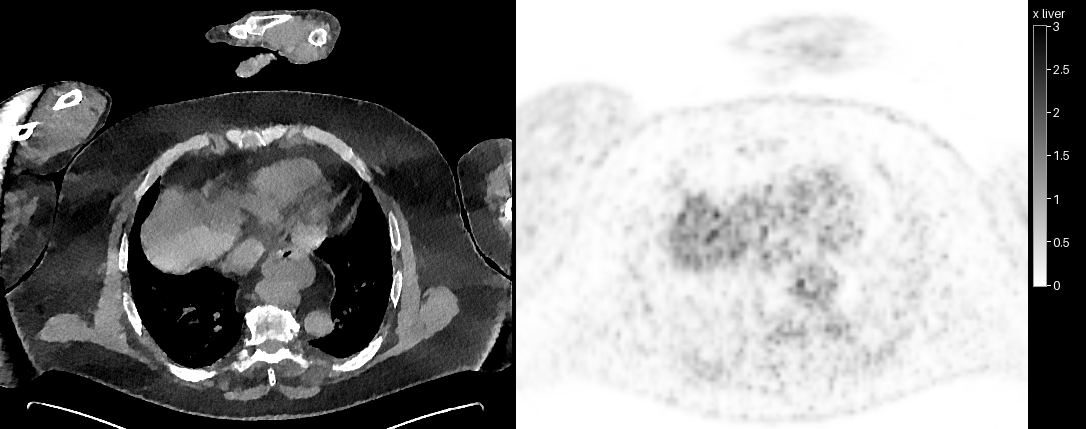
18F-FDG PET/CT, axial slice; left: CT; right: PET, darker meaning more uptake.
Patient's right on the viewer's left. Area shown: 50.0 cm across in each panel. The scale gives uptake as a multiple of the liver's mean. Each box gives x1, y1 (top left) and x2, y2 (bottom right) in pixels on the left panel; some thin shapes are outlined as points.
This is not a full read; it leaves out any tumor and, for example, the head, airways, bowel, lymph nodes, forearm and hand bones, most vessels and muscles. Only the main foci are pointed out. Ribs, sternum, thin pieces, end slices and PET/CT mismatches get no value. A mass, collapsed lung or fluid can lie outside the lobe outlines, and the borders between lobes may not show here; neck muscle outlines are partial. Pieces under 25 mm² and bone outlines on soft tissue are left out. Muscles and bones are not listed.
Lower chest and upper abdomen.
On this slice:
- Liver: x1=140 y1=186 x2=249 y2=275; mean uptake on this slice 1.0 times the whole liver's mean
- Left lower lobe: x1=310 y1=236 x2=392 y2=357; mean uptake 0.2 times the liver's
- Right lower lobe: x1=127 y1=249 x2=241 y2=367; mean uptake 0.2 times the liver's
- Right middle lobe: outline 153,182 157,184 157,191 137,224 139,248 127,255 130,227 136,209
- Left upper lobe: x1=347 y1=182 x2=390 y2=258; mean uptake 0.1 times the liver's
- Myocardium: x1=291 y1=185 x2=331 y2=249
- Right ventricle: x1=244 y1=160 x2=320 y2=225; mean uptake 0.6 times the liver's
- Aorta: x1=304 y1=311 x2=332 y2=337; mean uptake 0.8 times the liver's
- Inferior vena cava: x1=222 y1=239 x2=261 y2=272; mean uptake 0.7 times the liver's